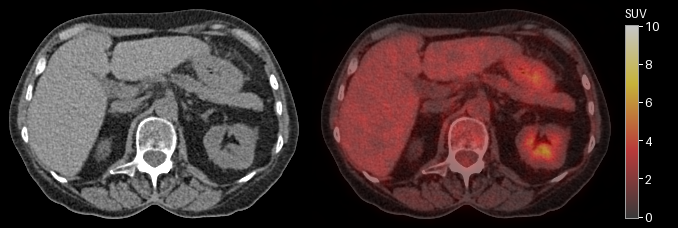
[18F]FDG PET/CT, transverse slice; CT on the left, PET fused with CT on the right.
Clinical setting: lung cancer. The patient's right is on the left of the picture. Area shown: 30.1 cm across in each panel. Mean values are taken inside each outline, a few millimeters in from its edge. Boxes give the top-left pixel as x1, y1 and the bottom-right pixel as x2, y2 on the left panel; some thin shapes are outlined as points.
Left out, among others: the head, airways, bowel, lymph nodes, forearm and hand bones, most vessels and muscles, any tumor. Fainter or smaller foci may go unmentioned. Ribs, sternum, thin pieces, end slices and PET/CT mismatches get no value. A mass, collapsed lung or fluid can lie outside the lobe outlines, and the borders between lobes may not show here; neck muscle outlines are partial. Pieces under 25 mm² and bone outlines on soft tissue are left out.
The slice passes through the abdomen.
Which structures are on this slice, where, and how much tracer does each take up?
| Structure | Location | Uptake |
|---|---|---|
| left kidney | x1=203 y1=123 x2=256 y2=168 | mean SUV 2.8 |
| right kidney | x1=96 y1=138 x2=110 y2=160 | - |
| liver | x1=28 y1=34 x2=209 y2=176 | mean SUV 2.4 |
| pancreas | outline 174,75 187,75 226,97 249,92 258,98 258,105 213,102 180,85 | mean SUV 2.2 |
| stomach with its contents | x1=190 y1=54 x2=242 y2=96 | mean SUV 3.3 |
| aorta | x1=154 y1=95 x2=178 y2=117 | mean SUV 1.9 |
| IVC | x1=111 y1=98 x2=136 y2=113 | mean SUV 1.3 |
| portal or splenic vein | x1=122 y1=86 x2=133 y2=93 | - |
| left paraspinal muscles | x1=160 y1=175 x2=216 y2=207 | mean SUV 0.8 |
| right paraspinal muscles | x1=85 y1=177 x2=149 y2=207 | mean SUV 1.1 |
| right psoas muscle | x1=126 y1=144 x2=130 y2=153 | - |
| vertebra | x1=111 y1=117 x2=176 y2=185 | mean SUV 2.6 |
| right ribs | x1=36 y1=63 x2=44 y2=73 and x1=26 y1=84 x2=32 y2=99 and x1=22 y1=127 x2=27 y2=140 and x1=51 y1=171 x2=65 y2=180 | - |
| left ribs | x1=270 y1=75 x2=276 y2=88 and x1=277 y1=101 x2=281 y2=113 and x1=276 y1=135 x2=282 y2=151 and x1=240 y1=172 x2=255 y2=180 | - |
Increased uptake in or close to the left kidney lies at x1=215 y1=137 x2=221 y2=146 and x1=221 y1=144 x2=239 y2=158; highest among them: SUV up to 6.0 here.